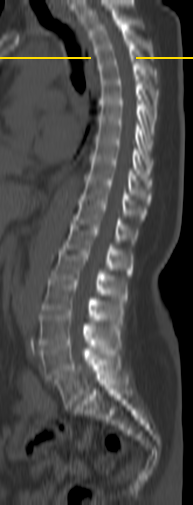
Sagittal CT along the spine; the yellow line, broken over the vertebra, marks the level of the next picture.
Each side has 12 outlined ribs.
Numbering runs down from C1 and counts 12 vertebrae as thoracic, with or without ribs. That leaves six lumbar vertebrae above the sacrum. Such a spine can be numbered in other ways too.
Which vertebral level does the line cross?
Level: T4.
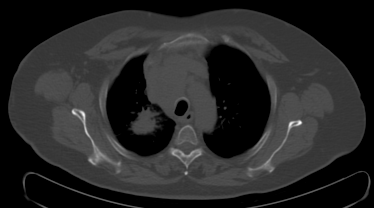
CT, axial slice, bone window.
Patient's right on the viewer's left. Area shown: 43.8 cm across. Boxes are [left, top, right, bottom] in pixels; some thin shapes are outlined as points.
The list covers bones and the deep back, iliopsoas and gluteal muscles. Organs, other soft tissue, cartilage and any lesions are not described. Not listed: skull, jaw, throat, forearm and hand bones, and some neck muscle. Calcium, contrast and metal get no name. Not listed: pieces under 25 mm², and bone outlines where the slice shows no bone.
| Structure | Location |
|---|---|
| T4 vertebra | [176, 125, 197, 144] and [171, 149, 202, 167] |
| left 3rd rib | [267, 76, 275, 107] |
| left 4th rib | [249, 130, 269, 156] |
| right 3rd rib | [99, 83, 106, 116] |
| right 4th rib | [108, 136, 131, 158] |
| sternum | [168, 33, 206, 48] |
| left scapula | outline 297,119 301,123 290,129 285,141 273,155 274,168 271,171 260,168 249,174 248,168 256,167 265,161 283,141 288,123 |
| right scapula | outline 74,107 84,111 88,132 97,145 111,159 120,161 118,171 110,161 103,159 93,164 89,160 92,144 81,120 72,113 |
| left deep back muscles | [191, 159, 214, 175] |
| right deep back muscles | [155, 159, 182, 175] |